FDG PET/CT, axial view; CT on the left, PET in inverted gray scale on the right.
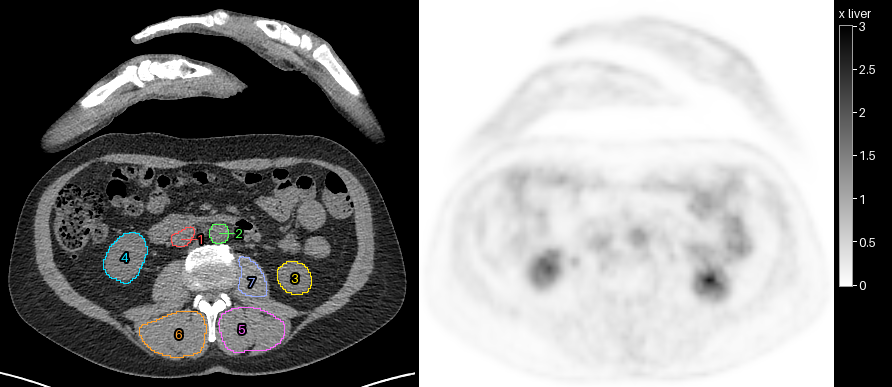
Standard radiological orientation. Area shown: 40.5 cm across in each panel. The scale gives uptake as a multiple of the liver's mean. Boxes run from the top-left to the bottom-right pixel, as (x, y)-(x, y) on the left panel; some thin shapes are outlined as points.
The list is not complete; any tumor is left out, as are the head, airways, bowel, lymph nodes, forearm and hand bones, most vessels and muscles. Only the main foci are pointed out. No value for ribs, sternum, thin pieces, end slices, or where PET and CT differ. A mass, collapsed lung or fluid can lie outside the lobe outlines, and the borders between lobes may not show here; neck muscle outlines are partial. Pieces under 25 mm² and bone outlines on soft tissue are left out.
Abdomen.
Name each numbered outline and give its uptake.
1: inferior vena cava, mean uptake 0.7 times the liver's
2: aorta, mean uptake 1.0 times the liver's
3: left kidney, mean uptake 1.5 times the liver's
4: right kidney, mean uptake 1.0 times the liver's
5: left deep back muscles, mean uptake 0.2 times the liver's
6: right deep back muscles, mean uptake 0.2 times the liver's
7: left psoas, mean uptake 0.2 times the liver's
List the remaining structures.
Right psoas: (153, 262)-(181, 303); mean uptake 0.2 times the liver's
Vertebrae (parts of two levels): (185, 245)-(232, 267) and (222, 294)-(230, 304) and (194, 296)-(200, 306) and outline (201, 301) (211, 307) (214, 302) (218, 301) (224, 304) (213, 322) (213, 337) (215, 338) (212, 341) (208, 340) (210, 327) (207, 314) (199, 307); mean uptake 0.4 times the liver's
On PET there is increased uptake at (285, 276)-(295, 284), in or next to the left kidney (peak uptake 2.7 times the liver's mean).